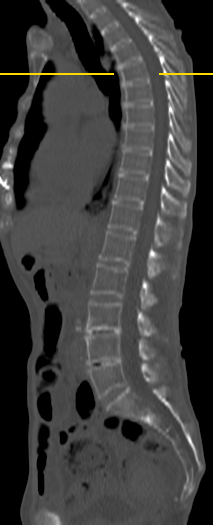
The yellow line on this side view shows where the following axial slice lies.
The slice is at T6.
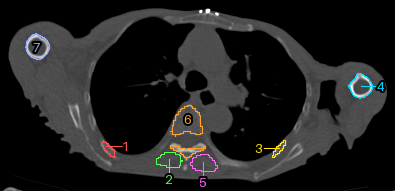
Transverse CT slice, bone window.
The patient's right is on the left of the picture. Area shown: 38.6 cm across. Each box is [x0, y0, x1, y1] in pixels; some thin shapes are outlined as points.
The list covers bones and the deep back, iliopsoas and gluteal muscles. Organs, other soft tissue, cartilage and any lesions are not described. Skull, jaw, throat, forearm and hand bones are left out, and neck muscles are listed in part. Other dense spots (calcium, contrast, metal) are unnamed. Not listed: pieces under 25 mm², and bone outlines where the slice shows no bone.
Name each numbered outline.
1: right 6th rib
2: right deep back muscles
3: left 6th rib
4: left humerus
5: left deep back muscles
6: T6 vertebra
7: right humerus
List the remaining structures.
Part of T7: [193, 143, 203, 147]
Left 2nd rib: [278, 38, 291, 56]
Left 3rd rib: [306, 85, 311, 96]
Left 4th rib: [303, 103, 308, 114]
Left 5th rib: [293, 121, 300, 133]
Left 7th rib: [205, 138, 243, 166]
Right 2nd rib: [115, 23, 131, 40]
Right 3rd rib: [89, 61, 94, 77]
Right 4th rib: [84, 92, 89, 104]
Right 5th rib: [89, 115, 95, 130]
Sternum: [178, 13, 231, 28]
Left scapula: [254, 142, 302, 177]
Right scapula: outline 74,103 78,106 87,137 95,141 94,151 109,164 95,154 85,141 85,134 75,125 68,106